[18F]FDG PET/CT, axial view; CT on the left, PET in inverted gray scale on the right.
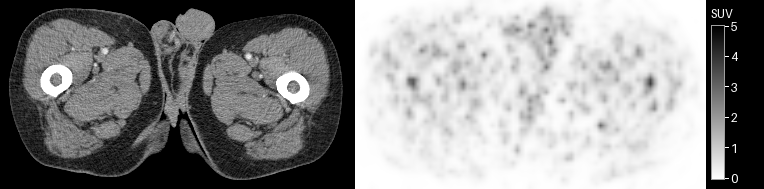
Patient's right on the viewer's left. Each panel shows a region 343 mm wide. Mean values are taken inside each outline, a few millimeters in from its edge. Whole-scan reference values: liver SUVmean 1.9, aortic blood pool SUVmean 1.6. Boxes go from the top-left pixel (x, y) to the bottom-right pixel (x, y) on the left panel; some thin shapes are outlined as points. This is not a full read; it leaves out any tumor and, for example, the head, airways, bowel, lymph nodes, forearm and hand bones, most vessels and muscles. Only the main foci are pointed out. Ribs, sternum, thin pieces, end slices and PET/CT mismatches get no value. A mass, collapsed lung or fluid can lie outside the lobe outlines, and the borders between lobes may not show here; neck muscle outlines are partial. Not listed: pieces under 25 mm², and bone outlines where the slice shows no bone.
Level of the upper thighs, below the pelvic bones.
| Structure | Location |
|---|---|
| left gluteus maximus | (254, 116) to (302, 156) |
| right gluteus maximus | (47, 116) to (93, 153) |
| left femur | (276, 72) to (309, 103) |
| right femur | (40, 64) to (72, 96) |